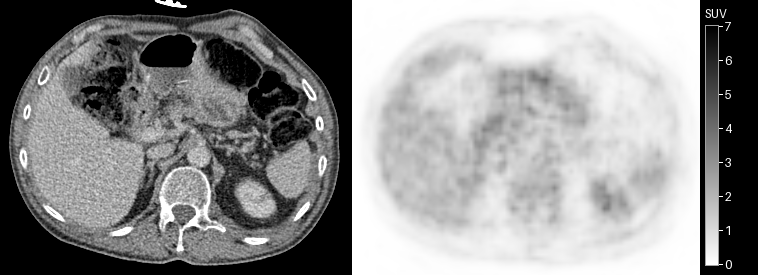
[18F]FDG PET/CT, transverse slice; CT on the left, PET in inverted gray scale on the right.
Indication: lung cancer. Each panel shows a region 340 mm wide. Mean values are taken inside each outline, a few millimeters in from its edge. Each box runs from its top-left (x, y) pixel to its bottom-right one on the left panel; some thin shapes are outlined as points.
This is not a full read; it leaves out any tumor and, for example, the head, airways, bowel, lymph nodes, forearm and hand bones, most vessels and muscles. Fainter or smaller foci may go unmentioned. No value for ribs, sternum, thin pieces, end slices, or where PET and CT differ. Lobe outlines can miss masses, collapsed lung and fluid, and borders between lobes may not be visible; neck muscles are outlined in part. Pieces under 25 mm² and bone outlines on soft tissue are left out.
Abdominal level.
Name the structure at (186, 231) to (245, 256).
Left deep back muscles, SUVmean about 0.6.
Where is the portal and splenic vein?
At (139, 128) to (163, 142) and (233, 132) to (243, 136).
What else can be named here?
Spleen: (267, 140) to (311, 197); SUVmean about 1.6
Right ribs: (38, 66) to (49, 84) and (24, 105) to (29, 117) and (19, 148) to (26, 167) and (42, 205) to (63, 221) and (112, 227) to (131, 234)
Aorta: (187, 146) to (209, 167); SUVmean about 1.8
Stomach: (124, 32) to (245, 127); SUVmean about 1.6
Liver: (27, 72) to (143, 227) and (61, 41) to (95, 68); SUVmean about 1.8
Vertebra: (159, 166) to (225, 250); SUVmean about 2.0
Pancreas: (169, 101) to (197, 119)
Gallbladder: (59, 65) to (81, 94); SUVmean about 1.4
Right adrenal gland: (141, 160) to (157, 182)
Inferior vena cava: (147, 143) to (174, 157); SUVmean about 1.6
Left kidney: (235, 178) to (275, 217); SUVmean about 2.6
Left adrenal gland: (218, 145) to (243, 156)
Left ribs: (303, 78) to (315, 99) and (316, 117) to (322, 130) and (319, 155) to (326, 174) and (295, 202) to (309, 219) and (244, 238) to (266, 244)
Right deep back muscles: (116, 225) to (175, 253); SUVmean about 0.4